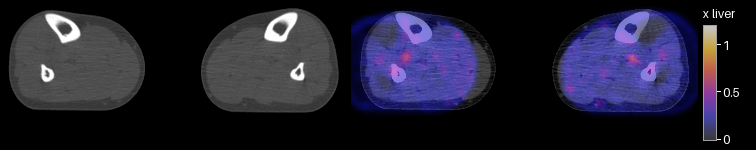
18F-FDG PET/CT, transverse slice (bone window); left: CT; right: fused PET/CT.
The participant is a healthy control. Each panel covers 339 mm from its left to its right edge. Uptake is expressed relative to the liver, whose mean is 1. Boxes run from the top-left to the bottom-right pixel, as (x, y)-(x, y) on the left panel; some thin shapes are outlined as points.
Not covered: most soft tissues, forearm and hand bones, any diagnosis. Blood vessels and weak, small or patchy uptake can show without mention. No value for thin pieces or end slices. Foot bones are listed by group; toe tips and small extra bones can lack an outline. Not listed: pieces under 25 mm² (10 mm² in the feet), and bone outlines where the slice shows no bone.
The slice passes through the lower legs.
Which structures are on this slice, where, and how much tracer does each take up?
[{"structure": "left fibula", "location": "(290, 62)-(304, 81)"}, {"structure": "right fibula", "location": "(40, 64)-(54, 82)"}, {"structure": "left tibia", "location": "(264, 11)-(297, 43)", "uptake": "mean uptake 0.2 times the liver's"}, {"structure": "right tibia", "location": "(45, 12)-(80, 43)", "uptake": "mean uptake 0.3 times the liver's"}]